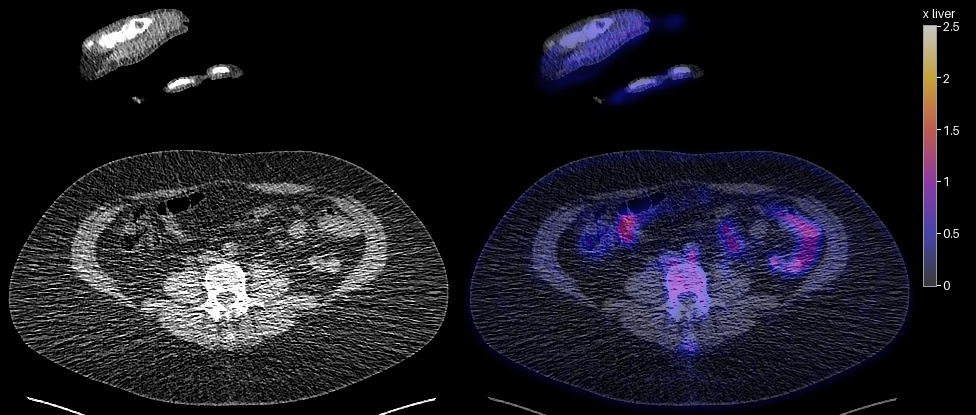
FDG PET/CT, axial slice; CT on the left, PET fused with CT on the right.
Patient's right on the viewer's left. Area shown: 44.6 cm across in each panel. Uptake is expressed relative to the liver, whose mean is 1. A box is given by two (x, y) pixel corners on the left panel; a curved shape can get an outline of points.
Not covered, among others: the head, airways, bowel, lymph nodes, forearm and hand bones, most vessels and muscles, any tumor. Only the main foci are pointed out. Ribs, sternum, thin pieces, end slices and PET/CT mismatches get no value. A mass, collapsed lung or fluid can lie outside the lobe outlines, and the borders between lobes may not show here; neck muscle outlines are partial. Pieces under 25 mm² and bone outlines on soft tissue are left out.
Abdomen.
Anatomy and uptake:
Aorta: (223, 243)-(236, 255)
IVC: (198, 251)-(218, 262)
Left paraspinal muscles: (236, 306)-(290, 345); about 0.1 x liver
Right paraspinal muscles: (165, 314)-(224, 347); about 0.1 x liver
Left psoas muscle: (248, 263)-(286, 298); about 0.2 x liver
Right psoas muscle: (167, 268)-(201, 304); about 0.2 x liver
Vertebrae (parts of two levels): (199, 263)-(258, 316) and (214, 312)-(219, 319); about 0.8 x liver